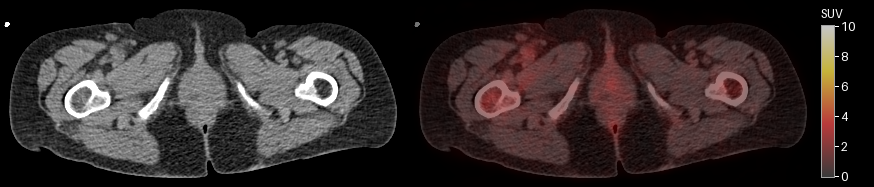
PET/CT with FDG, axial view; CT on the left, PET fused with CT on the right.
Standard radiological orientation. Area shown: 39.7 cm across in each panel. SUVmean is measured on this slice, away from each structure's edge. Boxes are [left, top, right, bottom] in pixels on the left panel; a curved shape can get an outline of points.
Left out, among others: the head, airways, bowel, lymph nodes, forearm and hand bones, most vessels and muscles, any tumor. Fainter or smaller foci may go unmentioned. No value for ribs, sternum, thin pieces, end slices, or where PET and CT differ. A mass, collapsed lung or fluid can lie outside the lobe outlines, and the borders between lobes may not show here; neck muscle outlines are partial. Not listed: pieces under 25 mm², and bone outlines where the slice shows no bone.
Pelvis.
The left gluteus maximus is at [258, 113, 332, 154], SUVmean 0.7. Right gluteus maximus [71, 125, 157, 161]: SUVmean 0.8. Right iliopsoas at [94, 74, 100, 80]. Left inferior pubic (ischiopubic) ramus and ischium at [238, 82, 260, 109]. Right inferior pubic (ischiopubic) ramus and ischium at outline 167,78 169,83 157,107 152,111 152,114 141,118 139,111 156,95 162,82. Left femur, [295, 71, 337, 105], SUVmean 1.4. Right femur [65, 80, 109, 117]: SUVmean 1.8.